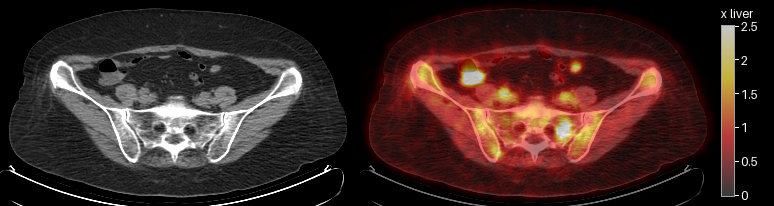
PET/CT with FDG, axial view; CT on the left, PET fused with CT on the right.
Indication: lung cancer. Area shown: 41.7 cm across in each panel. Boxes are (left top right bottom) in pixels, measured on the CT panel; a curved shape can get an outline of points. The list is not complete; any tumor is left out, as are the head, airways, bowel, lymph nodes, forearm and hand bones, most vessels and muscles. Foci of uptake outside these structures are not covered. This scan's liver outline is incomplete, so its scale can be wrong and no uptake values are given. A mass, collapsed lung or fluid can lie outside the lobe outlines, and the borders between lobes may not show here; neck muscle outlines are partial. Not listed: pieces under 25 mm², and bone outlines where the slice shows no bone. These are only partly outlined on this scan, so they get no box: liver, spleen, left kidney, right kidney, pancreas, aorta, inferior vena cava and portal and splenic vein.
Pelvis.
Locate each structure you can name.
| Structure | Location |
|---|---|
| left iliac artery | (206 93 210 97) |
| right iliac artery | (139 88 148 94) |
| left iliac vein | (195 93 211 106) |
| right iliac vein | (139 94 149 102) |
| left deep back muscles | (179 152 203 167) |
| right deep back muscles | (143 150 170 167) |
| left gluteus maximus | outline 263,133 266,135 257,145 234,159 229,158 230,153 236,147 |
| right gluteus maximus | (87 130 120 160) |
| left gluteus medius | (236 95 294 142) |
| right gluteus medius | outline 59,90 73,94 98,111 110,124 114,137 105,136 78,118 58,98 56,93 |
| left iliopsoas | (213 86 273 110) |
| right iliopsoas | (85 85 138 107) |
| left ilium | outline 290,68 294,68 300,76 297,91 266,101 247,114 227,152 217,161 210,161 207,155 209,145 223,128 225,113 246,110 262,101 275,89 282,74 |
| right ilium | outline 60,61 71,68 75,82 89,96 106,107 126,109 125,123 139,145 139,154 135,161 130,161 122,152 112,123 99,106 75,92 54,86 50,73 53,66 |
| sacrum | (126 97 222 161) |